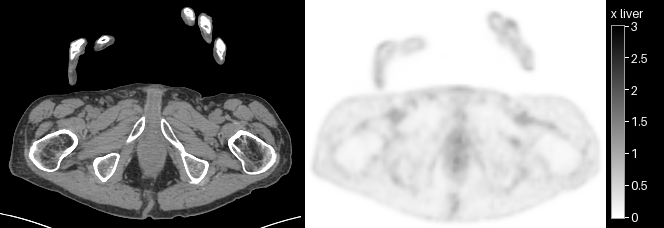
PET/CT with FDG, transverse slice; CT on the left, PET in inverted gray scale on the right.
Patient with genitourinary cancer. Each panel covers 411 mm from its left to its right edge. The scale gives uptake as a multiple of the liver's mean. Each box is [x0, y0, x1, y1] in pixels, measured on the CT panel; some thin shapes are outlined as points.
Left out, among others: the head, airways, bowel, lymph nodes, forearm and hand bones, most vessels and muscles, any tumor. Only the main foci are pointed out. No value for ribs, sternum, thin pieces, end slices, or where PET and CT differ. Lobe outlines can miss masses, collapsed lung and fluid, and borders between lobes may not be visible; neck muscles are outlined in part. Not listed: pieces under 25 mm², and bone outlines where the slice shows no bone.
Pelvic level.
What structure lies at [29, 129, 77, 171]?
Right femur, about 0.1 x liver.
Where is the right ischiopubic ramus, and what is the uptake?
At [127, 117, 144, 143]; about 0.4 x liver.
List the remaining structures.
Left femur: [228, 130, 275, 174]; about 0.1 x liver
Right ischium: [93, 153, 119, 182]; about 0.3 x liver
Left gluteus maximus: [160, 174, 253, 209]; about 0.3 x liver
Left iliopsoas muscle: [223, 123, 238, 133]; about 0.3 x liver
Left ischiopubic ramus and ischium: outline 162,119 169,124 185,152 207,162 206,173 198,183 189,182 190,179 181,156 162,132; about 0.4 x liver
Right iliopsoas muscle: [63, 117, 83, 130]; about 0.3 x liver
Right gluteus maximus: [45, 172, 138, 208]; about 0.3 x liver